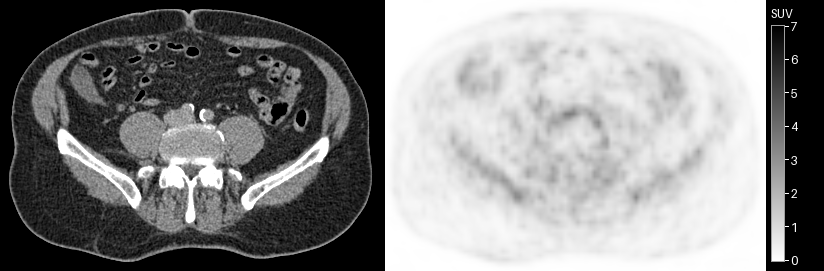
18F-FDG PET/CT, axial view; left: CT; right: PET, darker meaning more uptake.
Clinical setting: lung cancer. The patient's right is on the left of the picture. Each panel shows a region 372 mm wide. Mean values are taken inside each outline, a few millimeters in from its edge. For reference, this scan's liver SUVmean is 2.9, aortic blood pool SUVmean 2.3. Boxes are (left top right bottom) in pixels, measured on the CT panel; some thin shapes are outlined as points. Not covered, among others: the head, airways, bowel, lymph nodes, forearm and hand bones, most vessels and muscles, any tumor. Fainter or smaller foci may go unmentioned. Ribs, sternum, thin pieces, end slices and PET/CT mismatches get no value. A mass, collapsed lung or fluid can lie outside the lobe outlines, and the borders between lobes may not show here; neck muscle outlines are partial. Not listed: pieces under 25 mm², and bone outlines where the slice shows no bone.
Lower abdomen, at the iliac crests.
| Structure | Location | Uptake |
|---|---|---|
| left common iliac artery | (200 109 214 120) | - |
| right common iliac artery | (180 103 193 114) | - |
| left common iliac vein | (183 115 194 122) | - |
| right common iliac vein | (168 112 179 122) | - |
| left paraspinal muscles | (197 192 239 231) | mean SUV 1.0 |
| right paraspinal muscles | (141 189 185 228) | mean SUV 1.2 |
| left gluteus medius | outline 314,164 319,164 321,171 299,196 271,207 258,205 266,194 | mean SUV 1.1 |
| right gluteus medius | outline 63,157 74,158 102,175 120,192 124,202 114,205 92,193 64,167 | mean SUV 1.2 |
| left psoas muscle | (221 117 260 162) | mean SUV 1.2 |
| right psoas muscle | (121 112 160 157) | mean SUV 1.3 |
| left iliac bone | outline 325,135 328,150 321,160 261,194 253,207 245,210 241,197 252,184 287,169 | mean SUV 1.9 |
| right iliac bone | outline 60,128 101,163 133,181 140,195 136,208 99,171 58,150 57,132 | mean SUV 2.0 |
| vertebrae (parts of two levels) | outline 174,157 211,158 211,165 222,171 220,188 204,174 196,178 191,189 194,217 190,222 186,220 189,186 185,177 177,173 170,178 167,187 160,185 161,169 167,168 and (138 166 154 177) and (228 169 240 179) and (169 175 182 187) and (201 177 213 185) | mean SUV 2.2 |